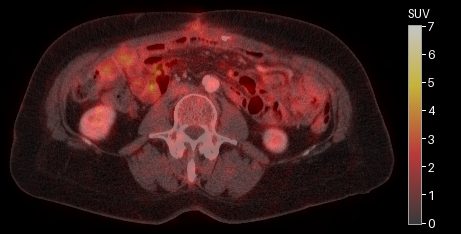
PET/CT with FDG, transverse slice; fused image.
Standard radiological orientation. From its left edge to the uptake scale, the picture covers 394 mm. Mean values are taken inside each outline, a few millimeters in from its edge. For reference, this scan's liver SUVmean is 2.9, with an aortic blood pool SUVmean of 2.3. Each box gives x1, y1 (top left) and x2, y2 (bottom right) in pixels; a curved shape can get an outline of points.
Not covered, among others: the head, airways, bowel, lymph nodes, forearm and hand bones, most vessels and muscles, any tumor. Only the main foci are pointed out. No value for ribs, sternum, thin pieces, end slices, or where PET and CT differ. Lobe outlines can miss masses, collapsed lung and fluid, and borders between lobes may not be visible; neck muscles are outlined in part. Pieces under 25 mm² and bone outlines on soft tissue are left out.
The slice passes through the abdomen.
[{"structure": "left kidney", "location": "x1=263 y1=128 x2=287 y2=152"}, {"structure": "right kidney", "location": "x1=80 y1=105 x2=114 y2=138", "uptake": "mean SUV 2.4, below the liver"}, {"structure": "aorta", "location": "x1=203 y1=76 x2=217 y2=90"}, {"structure": "left paraspinal muscles", "location": "x1=200 y1=148 x2=257 y2=193", "uptake": "mean SUV 0.7"}, {"structure": "right paraspinal muscles", "location": "x1=131 y1=142 x2=185 y2=189", "uptake": "mean SUV 0.8"}, {"structure": "left psoas muscle", "location": "x1=220 y1=102 x2=247 y2=138", "uptake": "mean SUV 0.9"}, {"structure": "right psoas muscle", "location": "x1=141 y1=97 x2=168 y2=132", "uptake": "mean SUV 1.1"}, {"structure": "vertebrae (parts of two levels)", "location": "outline 189,94 200,94 213,103 216,111 214,130 220,136 236,140 236,144 221,142 216,155 211,158 212,150 207,142 200,139 192,149 187,139 181,139 172,155 164,138 149,136 172,129 175,105 181,97 and x1=175 y1=143 x2=184 y2=156 and x1=200 y1=143 x2=210 y2=158 and x1=188 y1=162 x2=194 y2=178", "uptake": "mean SUV 1.6"}]